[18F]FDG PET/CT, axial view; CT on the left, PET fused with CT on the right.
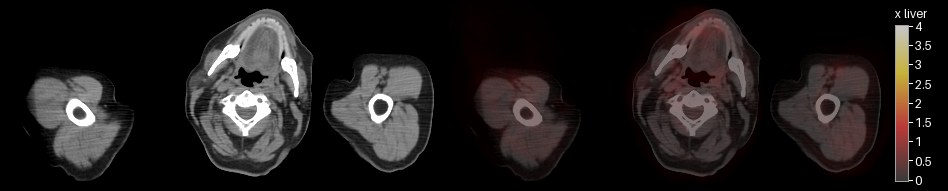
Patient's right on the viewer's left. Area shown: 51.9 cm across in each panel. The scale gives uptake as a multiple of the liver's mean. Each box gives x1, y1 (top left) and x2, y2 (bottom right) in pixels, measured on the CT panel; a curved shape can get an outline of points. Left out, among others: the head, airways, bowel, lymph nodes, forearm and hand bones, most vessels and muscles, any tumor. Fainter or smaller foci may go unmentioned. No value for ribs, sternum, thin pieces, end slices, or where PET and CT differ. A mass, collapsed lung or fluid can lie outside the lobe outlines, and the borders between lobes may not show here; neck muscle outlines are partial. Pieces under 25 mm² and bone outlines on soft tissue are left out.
Level of the upper cervical spine.
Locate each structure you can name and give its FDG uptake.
Structures:
Left humerus: x1=369 y1=94 x2=392 y2=122; mean uptake 0.2 times the liver's
Right humerus: x1=66 y1=99 x2=94 y2=125; mean uptake 0.2 times the liver's
Cervical vertebra: x1=221 y1=91 x2=269 y2=135; mean uptake 0.1 times the liver's